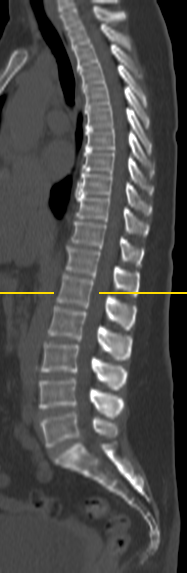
Sagittal CT along the spine; the yellow line, broken over the vertebra, marks the level of the next picture.
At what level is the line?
The line crosses the L1 vertebral body.
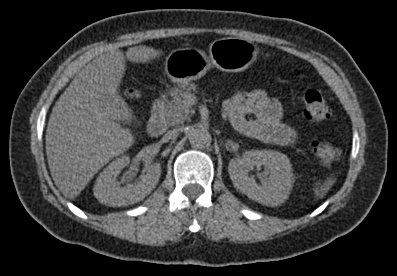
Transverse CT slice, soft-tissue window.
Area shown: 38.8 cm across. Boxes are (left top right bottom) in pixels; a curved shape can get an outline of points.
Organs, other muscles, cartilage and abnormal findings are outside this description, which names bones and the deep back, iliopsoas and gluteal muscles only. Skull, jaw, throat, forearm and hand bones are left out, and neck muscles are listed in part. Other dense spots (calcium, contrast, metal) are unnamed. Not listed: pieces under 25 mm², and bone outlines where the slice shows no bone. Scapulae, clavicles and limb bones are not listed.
Part of T12: (190 221 198 230) and (179 202 187 207) and (199 201 206 206). L1 vertebra: (168 150 212 209). The left 10th rib is at (353 133 358 157). Left 11th rib: (311 201 327 215). The left 12th rib is at (244 210 260 218). The right 10th rib is at (37 107 44 137). The right 11th rib is at (68 202 86 217). Right 12th rib at (127 208 144 215). Left deep back muscles at (201 204 273 240). Right deep back muscles: (111 207 187 243). Right psoas at (165 176 170 187).